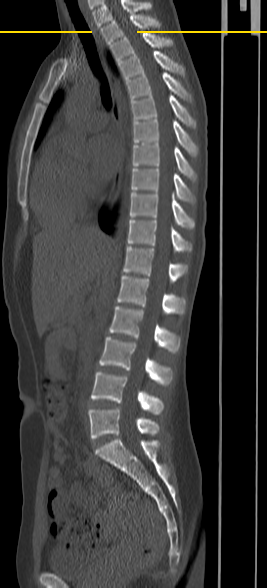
The yellow line on this side view shows where the following axial slice lies.
The line crosses the T2 vertebral body.
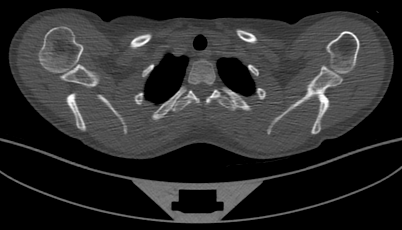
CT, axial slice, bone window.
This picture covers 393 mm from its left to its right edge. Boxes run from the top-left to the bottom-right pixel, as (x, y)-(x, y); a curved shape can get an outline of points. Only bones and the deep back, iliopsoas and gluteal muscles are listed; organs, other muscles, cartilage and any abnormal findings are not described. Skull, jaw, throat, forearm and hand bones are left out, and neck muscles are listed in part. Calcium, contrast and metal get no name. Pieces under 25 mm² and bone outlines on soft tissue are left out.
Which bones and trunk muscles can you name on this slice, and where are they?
Labeled structures:
- T2 vertebra: (189, 61)-(215, 84)
- Part of T3: (205, 90)-(234, 110) and (173, 90)-(198, 110)
- Left 1st rib: (249, 65)-(258, 75)
- Left 2nd rib: (258, 88)-(264, 98)
- Left 3rd rib: (220, 88)-(251, 110)
- Right 1st rib: (142, 64)-(154, 76)
- Right 2nd rib: (135, 93)-(141, 104)
- Right 3rd rib: outline (184, 86) (187, 86) (186, 91) (175, 101) (172, 107) (163, 116) (153, 120) (153, 113)
- Left clavicle: (236, 30)-(257, 43)
- Right clavicle: (130, 33)-(151, 49)
- Left humerus: (325, 31)-(359, 75)
- Right humerus: (38, 26)-(83, 73)
- Left scapula: outline (326, 63) (343, 77) (339, 84) (325, 90) (329, 107) (318, 132) (311, 133) (317, 114) (313, 101) (297, 105) (276, 121) (269, 131) (275, 117) (305, 96) (304, 84)
- Right scapula: (59, 63)-(99, 90) and (65, 91)-(86, 130) and (97, 96)-(125, 131)
- Left deep back muscles: (207, 105)-(234, 127)
- Right deep back muscles: (172, 105)-(200, 126)